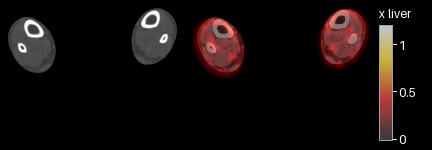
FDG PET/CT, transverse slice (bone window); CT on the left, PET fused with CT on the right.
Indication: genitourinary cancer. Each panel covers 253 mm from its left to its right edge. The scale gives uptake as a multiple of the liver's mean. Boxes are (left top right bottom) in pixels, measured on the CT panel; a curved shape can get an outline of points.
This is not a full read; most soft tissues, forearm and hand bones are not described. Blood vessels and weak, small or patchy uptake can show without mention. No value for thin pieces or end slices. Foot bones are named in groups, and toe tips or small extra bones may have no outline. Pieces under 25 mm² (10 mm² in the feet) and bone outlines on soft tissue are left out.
The slice passes through the lower legs.
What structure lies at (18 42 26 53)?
Right fibula.
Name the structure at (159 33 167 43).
Left fibula.
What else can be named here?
Left tibia: (141 10 160 28); mean uptake 0.1 times the liver's
Right tibia: (23 19 43 38); mean uptake 0.2 times the liver's